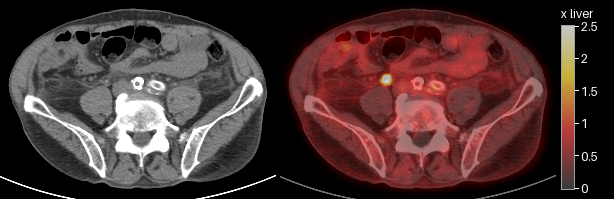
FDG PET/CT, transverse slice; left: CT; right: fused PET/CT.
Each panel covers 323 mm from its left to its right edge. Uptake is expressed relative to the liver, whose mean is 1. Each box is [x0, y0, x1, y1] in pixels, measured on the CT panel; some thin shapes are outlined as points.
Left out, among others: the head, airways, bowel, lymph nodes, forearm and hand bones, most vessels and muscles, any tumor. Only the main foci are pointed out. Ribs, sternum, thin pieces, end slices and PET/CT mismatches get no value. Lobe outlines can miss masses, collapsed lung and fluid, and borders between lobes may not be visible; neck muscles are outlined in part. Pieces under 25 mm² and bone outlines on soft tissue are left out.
The slice passes through the pelvis.
Left common iliac artery at [147, 79, 165, 94]. Right common iliac artery at [132, 78, 143, 88]. The left common iliac vein is at [136, 91, 147, 93]. The right common iliac vein is at [114, 83, 128, 93]. The left deep back muscles are at [148, 154, 178, 180], mean uptake 0.5 times the liver's. Right deep back muscles [107, 150, 138, 182]: mean uptake 0.6 times the liver's. Left gluteus medius, outline 251,103 255,105 255,109 240,129 212,157 201,158 202,146 212,129, mean uptake 0.4 times the liver's. The right gluteus medius is at outline 35,116 50,120 70,132 82,146 86,154 85,160 79,159 42,128 36,122, mean uptake 0.5 times the liver's. Left psoas [168, 85, 198, 119]: mean uptake 0.4 times the liver's. Left iliacus at outline 237,90 238,96 228,109 202,124 195,125 210,110. Right psoas [81, 87, 111, 118]: mean uptake 0.4 times the liver's. Right iliacus at [53, 110, 85, 127]. Left ilium outline 250,78 260,84 260,93 207,130 198,149 197,163 183,176 181,162 192,132 230,110: mean uptake 0.5 times the liver's. The right ilium is at outline 27,96 39,99 56,117 91,135 103,157 103,177 90,165 89,155 74,132 56,120 25,109, mean uptake 0.6 times the liver's. Sacrum at [180, 135, 184, 140]. Vertebra [106, 95, 177, 165]: mean uptake 0.7 times the liver's.
There is increased uptake outside the named organs at [102, 75, 110, 83] (peak over 2.5 x liver, where the scale ends).